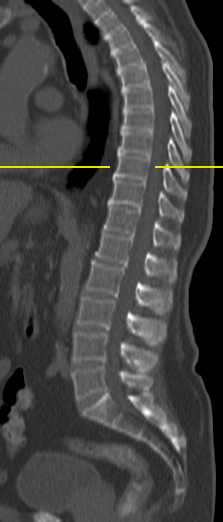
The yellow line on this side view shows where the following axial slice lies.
The line crosses the T10 vertebral body.
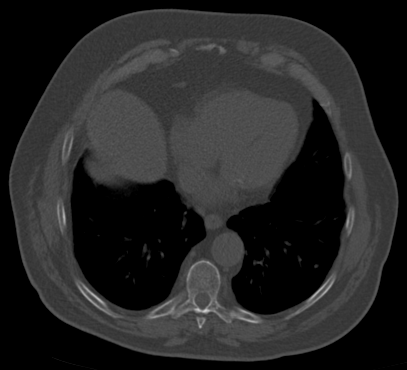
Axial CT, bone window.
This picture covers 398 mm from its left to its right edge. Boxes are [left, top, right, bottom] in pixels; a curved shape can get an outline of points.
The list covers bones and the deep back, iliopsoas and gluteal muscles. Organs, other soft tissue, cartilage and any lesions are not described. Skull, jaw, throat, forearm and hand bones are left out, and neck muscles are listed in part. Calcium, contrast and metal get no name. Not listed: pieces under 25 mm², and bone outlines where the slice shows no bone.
Structures:
Part of T9: [196, 317, 204, 327]
T10 vertebra: [172, 260, 232, 322]
Left 6th rib: [321, 102, 331, 113]
Left 7th rib: [344, 152, 351, 179]
Left 8th rib: [345, 208, 354, 236]
Left 9th rib: outline 333,274 334,281 320,298 291,318 285,318 301,308
Left 10th rib: [229, 308, 260, 322]
Right 7th rib: [62, 131, 72, 164]
Right 8th rib: [58, 200, 66, 233]
Right 9th rib: outline 76,280 104,302 113,313 121,316 115,318 96,307 81,292
Right 10th rib: outline 183,292 185,294 183,300 170,313 155,318 147,316 151,311
Left deep back muscles: [205, 317, 261, 338]
Right deep back muscles: [142, 316, 195, 335]